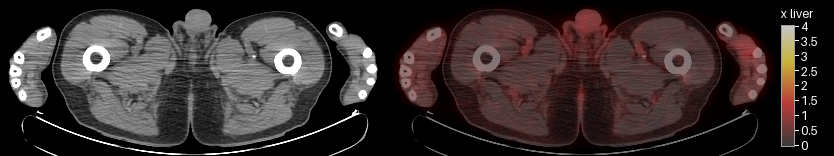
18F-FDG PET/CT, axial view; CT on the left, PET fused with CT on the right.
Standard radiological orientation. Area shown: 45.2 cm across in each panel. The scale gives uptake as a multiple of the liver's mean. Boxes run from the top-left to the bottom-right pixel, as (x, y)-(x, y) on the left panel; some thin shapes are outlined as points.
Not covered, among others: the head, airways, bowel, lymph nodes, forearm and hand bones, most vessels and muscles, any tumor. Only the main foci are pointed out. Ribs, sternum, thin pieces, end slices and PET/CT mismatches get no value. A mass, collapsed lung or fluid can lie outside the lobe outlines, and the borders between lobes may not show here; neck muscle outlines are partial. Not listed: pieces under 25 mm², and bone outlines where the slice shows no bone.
Upper thighs.
Left gluteus maximus (227, 85)-(293, 132): mean uptake 0.2 times the liver's. Right gluteus maximus (90, 84)-(154, 132): mean uptake 0.3 times the liver's. Left femur, (274, 48)-(301, 74), mean uptake 0.3 times the liver's. Right femur (82, 45)-(109, 71): mean uptake 0.2 times the liver's.